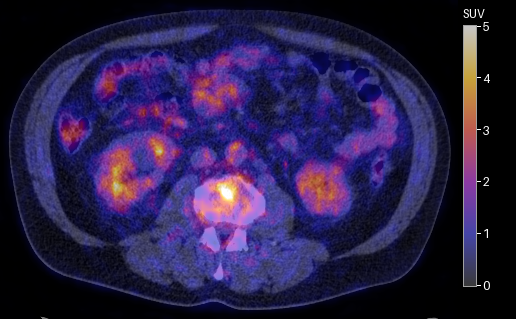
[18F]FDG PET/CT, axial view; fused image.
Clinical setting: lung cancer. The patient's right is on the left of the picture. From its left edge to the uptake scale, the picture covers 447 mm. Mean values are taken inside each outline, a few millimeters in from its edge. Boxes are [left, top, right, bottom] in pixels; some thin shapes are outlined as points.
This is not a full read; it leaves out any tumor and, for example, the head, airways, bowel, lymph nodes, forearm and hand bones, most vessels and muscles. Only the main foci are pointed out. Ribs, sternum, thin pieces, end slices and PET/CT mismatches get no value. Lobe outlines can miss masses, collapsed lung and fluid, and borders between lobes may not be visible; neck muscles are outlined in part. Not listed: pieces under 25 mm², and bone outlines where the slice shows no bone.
Abdominal level.
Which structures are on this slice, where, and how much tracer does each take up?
[{"structure": "left kidney", "location": "[295, 164, 352, 214]", "uptake": "SUVmean 2.3"}, {"structure": "right kidney", "location": "[95, 132, 175, 203]", "uptake": "SUVmean 2.4"}, {"structure": "aorta", "location": "[224, 142, 246, 164]", "uptake": "SUVmean 2.2"}, {"structure": "inferior vena cava", "location": "[190, 147, 215, 166]", "uptake": "SUVmean 1.7"}, {"structure": "left deep back muscles", "location": "[230, 244, 307, 291]", "uptake": "SUVmean 0.8"}, {"structure": "right deep back muscles", "location": "[130, 239, 212, 285]", "uptake": "SUVmean 0.7"}, {"structure": "left psoas", "location": "[258, 176, 292, 235]", "uptake": "SUVmean 1.0"}, {"structure": "right psoas", "location": "[159, 176, 194, 228]", "uptake": "SUVmean 0.8"}, {"structure": "vertebrae (parts of two levels)", "location": "[195, 176, 263, 224] and [198, 227, 214, 243] and [235, 229, 247, 249] and [207, 235, 218, 249] and [227, 238, 240, 249] and [215, 266, 221, 278]", "uptake": "SUVmean 1.9 outside the focus"}]
Increased uptake in or close to the right kidney lies at [113, 182, 120, 192] and [156, 148, 162, 153]; brightest of these: peak SUV 4.9 in this picture.
There is a focus of increased uptake in the spine (peak above SUV 5, the top of the scale), at [217, 184, 233, 200].